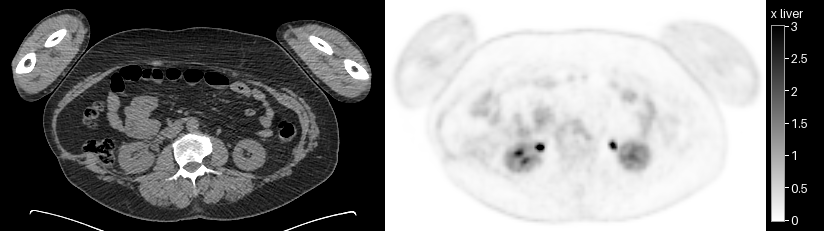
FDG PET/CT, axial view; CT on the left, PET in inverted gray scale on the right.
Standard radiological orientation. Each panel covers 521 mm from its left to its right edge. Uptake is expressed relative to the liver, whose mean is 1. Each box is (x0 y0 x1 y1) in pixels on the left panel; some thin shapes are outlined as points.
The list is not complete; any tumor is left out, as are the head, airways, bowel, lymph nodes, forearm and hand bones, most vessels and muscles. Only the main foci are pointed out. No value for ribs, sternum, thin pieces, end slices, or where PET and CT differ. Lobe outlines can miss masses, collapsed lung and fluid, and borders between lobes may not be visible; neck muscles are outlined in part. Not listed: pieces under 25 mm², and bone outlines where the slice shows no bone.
Abdomen.
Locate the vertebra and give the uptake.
At (169 136 219 183); about 0.4 x liver.
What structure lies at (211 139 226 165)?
Left psoas muscle, about 0.1 x liver.
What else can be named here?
Left paraspinal muscles: (198 174 247 201); about 0.2 x liver
Left kidney: (232 139 265 171); about 1.2 x liver
Right kidney: (118 142 154 173); about 1.2 x liver
Right psoas muscle: (157 146 173 172); about 0.2 x liver
Aorta: (186 120 197 131); about 0.7 x liver
IVC: (168 127 181 137)
Right paraspinal muscles: (142 180 191 206); about 0.2 x liver
Increased uptake in or close to the left kidney lies at (225 142 230 148); peak above the display maximum of 3 x liver. Increased uptake in or close to the right kidney lies at (130 150 137 155), (138 159 142 162) and (150 144 158 150); brightest of these: peak above the display maximum of 3 x liver.